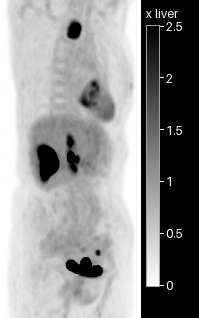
FDG PET maximum intensity projection (MIP), right anterior oblique view, rotated 60°, from the shoulders to the upper thighs; darker means more uptake.
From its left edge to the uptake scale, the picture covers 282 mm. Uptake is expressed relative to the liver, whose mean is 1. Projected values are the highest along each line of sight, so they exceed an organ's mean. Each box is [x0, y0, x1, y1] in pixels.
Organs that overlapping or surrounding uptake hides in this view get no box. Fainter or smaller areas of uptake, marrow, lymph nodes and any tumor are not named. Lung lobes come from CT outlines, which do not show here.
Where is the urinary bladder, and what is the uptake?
At [64, 257, 103, 278]; peak over 2.5 x liver, where the scale ends.
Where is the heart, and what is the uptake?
At [64, 69, 116, 120]; peak over 2.5 x liver, where the scale ends.
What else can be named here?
Liver: [27, 109, 114, 190]; projected value about 1.1 x the liver's mean
Right kidney: [28, 144, 55, 185]; peak over 2.5 x liver, where the scale ends
Left kidney: [61, 124, 84, 178]; peak over 2.5 x liver, where the scale ends
A focus of increased uptake lies in the left lung field, in or next to the left upper lobe, at [66, 19, 82, 40]; peak over 2.5 x liver, where the scale ends.